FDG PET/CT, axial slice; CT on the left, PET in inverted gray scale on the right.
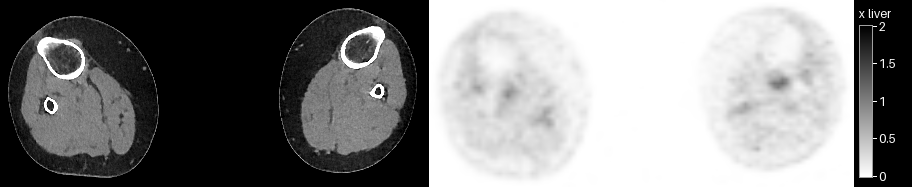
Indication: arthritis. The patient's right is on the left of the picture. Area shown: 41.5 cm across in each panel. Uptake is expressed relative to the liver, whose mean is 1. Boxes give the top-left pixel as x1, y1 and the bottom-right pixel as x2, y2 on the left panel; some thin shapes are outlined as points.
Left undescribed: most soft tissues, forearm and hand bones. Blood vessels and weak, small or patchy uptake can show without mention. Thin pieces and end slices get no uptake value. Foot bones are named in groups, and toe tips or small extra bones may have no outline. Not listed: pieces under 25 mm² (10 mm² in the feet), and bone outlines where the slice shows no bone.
The slice passes through the lower legs.
[{"structure": "left fibula", "location": "x1=371 y1=83 x2=384 y2=99"}, {"structure": "right fibula", "location": "x1=44 y1=97 x2=57 y2=114"}, {"structure": "left tibia", "location": "x1=340 y1=26 x2=384 y2=68", "uptake": "mean uptake 0.1 times the liver's"}, {"structure": "right tibia", "location": "x1=38 y1=37 x2=84 y2=79", "uptake": "mean uptake 0.1 times the liver's"}]